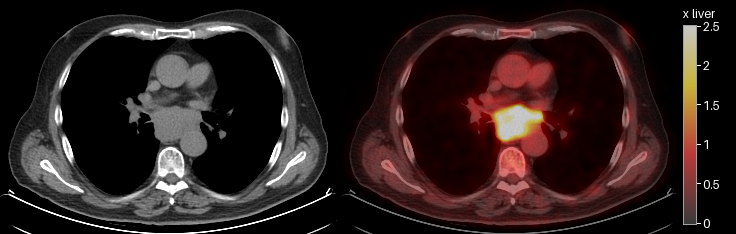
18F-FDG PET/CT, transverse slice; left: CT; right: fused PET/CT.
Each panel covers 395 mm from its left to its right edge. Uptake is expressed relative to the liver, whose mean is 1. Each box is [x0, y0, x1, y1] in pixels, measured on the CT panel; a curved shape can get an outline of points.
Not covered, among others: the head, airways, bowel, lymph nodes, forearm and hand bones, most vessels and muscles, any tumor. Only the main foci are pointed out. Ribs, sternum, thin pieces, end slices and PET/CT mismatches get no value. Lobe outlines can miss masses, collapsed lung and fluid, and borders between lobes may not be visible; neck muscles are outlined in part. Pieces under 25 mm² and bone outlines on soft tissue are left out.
The slice passes through the chest.
Lower lobe of the left lung, [193, 114, 277, 192], about 0.2 x liver. Lower lobe of the right lung [65, 119, 158, 194]: about 0.2 x liver. The middle lobe of the right lung is at [61, 60, 145, 128], about 0.2 x liver. The upper lobe of the left lung is at [191, 33, 281, 136], about 0.1 x liver. The upper lobe of the right lung is at [77, 37, 173, 78], about 0.1 x liver. The left atrium is at [170, 110, 178, 118]. Aorta, [156, 55, 186, 87] and [180, 129, 206, 156], about 0.7 x liver. The pulmonary artery is at [186, 63, 209, 87], about 0.7 x liver. Left paraspinal muscles, [176, 191, 207, 206], about 0.4 x liver. The right paraspinal muscles are at [138, 191, 167, 208], about 0.3 x liver. The left scapula is at [268, 152, 305, 184]. The right scapula is at [41, 160, 82, 191]. Sternum at [155, 28, 191, 38]. Vertebra, [158, 147, 183, 176] and [156, 182, 187, 193], about 0.9 x liver. Right ribs at [59, 67, 69, 87] and [55, 107, 61, 124] and [63, 137, 73, 163]. Left ribs: [272, 57, 284, 85] and [281, 108, 287, 127] and [269, 143, 280, 169].
Increased uptake in the chest, near the midline, next to the lower lobe of the right lung and the aorta covers [153, 104, 202, 141] (peak above the display maximum of 2.5 x liver).